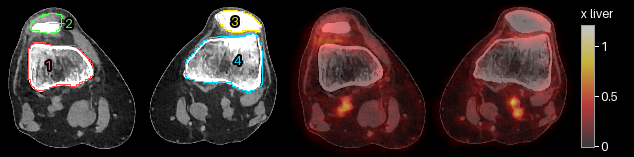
FDG PET/CT, axial view; left: CT; right: fused PET/CT.
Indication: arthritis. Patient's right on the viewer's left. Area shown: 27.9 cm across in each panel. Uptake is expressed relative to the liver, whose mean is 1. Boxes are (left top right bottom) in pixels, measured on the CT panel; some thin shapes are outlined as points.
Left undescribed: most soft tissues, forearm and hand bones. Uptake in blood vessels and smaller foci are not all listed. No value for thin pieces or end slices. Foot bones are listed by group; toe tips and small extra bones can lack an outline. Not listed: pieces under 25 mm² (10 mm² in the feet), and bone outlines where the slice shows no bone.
Knee region.
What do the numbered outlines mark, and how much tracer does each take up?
1: right femur, mean uptake 0.1 times the liver's
2: right patella, mean uptake 0.3 times the liver's
3: left patella, mean uptake 0.1 times the liver's
4: left femur, mean uptake 0.1 times the liver's